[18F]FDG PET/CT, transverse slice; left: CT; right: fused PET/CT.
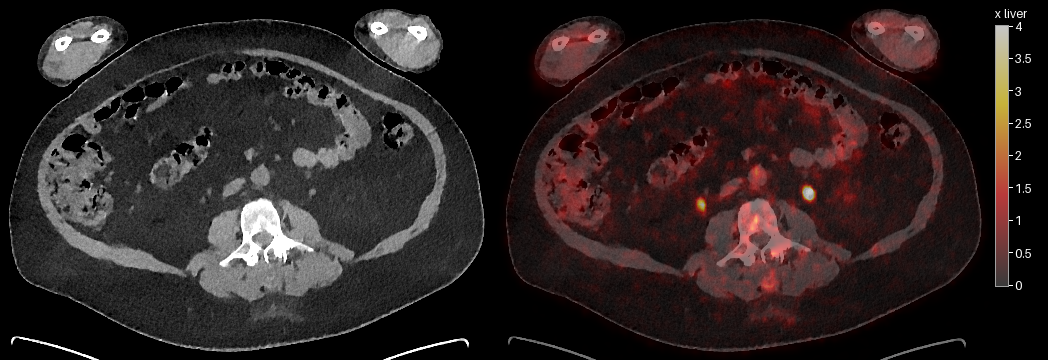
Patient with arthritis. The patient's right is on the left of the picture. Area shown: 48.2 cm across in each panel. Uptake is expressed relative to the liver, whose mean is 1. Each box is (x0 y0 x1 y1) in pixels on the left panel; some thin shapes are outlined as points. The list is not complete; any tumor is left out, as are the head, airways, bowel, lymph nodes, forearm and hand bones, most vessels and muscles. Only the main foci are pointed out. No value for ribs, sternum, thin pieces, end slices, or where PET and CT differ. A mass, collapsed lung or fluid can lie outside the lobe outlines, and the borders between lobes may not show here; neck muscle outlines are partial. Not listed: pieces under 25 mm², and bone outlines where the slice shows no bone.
Abdominal level.
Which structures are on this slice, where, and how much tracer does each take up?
Structures:
Aorta: (250 168 269 185); mean uptake 1.2 times the liver's
Inferior vena cava: (223 177 243 195)
Left deep back muscles: (276 250 338 294); mean uptake 0.3 times the liver's
Right deep back muscles: (203 263 265 297); mean uptake 0.3 times the liver's
Left psoas: (282 203 318 239); mean uptake 0.2 times the liver's
Right psoas: (211 212 236 249); mean uptake 0.2 times the liver's
Vertebra: outline 257,200 271,203 276,208 282,235 305,248 283,245 282,250 270,250 268,267 260,251 251,255 251,261 238,256 221,264 243,244 241,212 244,206; mean uptake 1.0 times the liver's
There is increased uptake outside the named organs at (305 186 317 201) and (200 200 208 210) (brightest of these: peak above 4 times the liver's mean, the top of the scale).